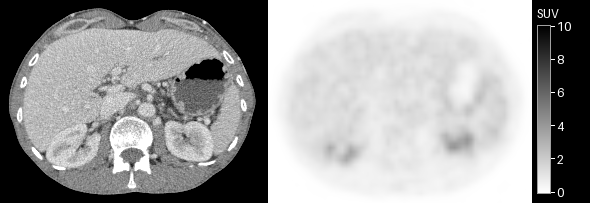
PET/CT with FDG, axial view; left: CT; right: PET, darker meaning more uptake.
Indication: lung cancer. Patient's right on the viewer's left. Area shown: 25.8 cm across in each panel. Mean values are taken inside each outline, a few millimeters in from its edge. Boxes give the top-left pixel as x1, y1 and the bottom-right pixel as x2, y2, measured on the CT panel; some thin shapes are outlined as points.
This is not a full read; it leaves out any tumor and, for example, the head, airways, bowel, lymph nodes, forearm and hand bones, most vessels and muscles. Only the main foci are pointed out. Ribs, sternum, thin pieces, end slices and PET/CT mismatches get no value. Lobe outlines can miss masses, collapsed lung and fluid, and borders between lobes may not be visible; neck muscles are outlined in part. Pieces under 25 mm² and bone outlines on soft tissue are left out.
Abdomen.
Anatomy and uptake:
- Left kidney: x1=165 y1=120 x2=212 y2=161; SUVmean 1.9, above the liver
- Right kidney: x1=46 y1=125 x2=99 y2=167; SUVmean 1.8, above the liver
- Liver: x1=23 y1=28 x2=213 y2=150; SUVmean 1.3
- Spleen: x1=209 y1=86 x2=239 y2=153; SUVmean 1.7, above the liver
- Stomach: x1=169 y1=57 x2=225 y2=114; SUVmean 1.2, similar to the liver
- Aorta: x1=137 y1=102 x2=155 y2=116
- Inferior vena cava: x1=100 y1=92 x2=127 y2=116; SUVmean 1.0, below the liver
- Portal and splenic vein: x1=109 y1=66 x2=121 y2=77 and x1=106 y1=85 x2=121 y2=91
- Left deep back muscles: x1=140 y1=166 x2=201 y2=191; SUVmean 0.6
- Right deep back muscles: x1=66 y1=169 x2=127 y2=191; SUVmean 0.5
- Left psoas: x1=154 y1=126 x2=165 y2=154
- Right psoas: x1=100 y1=131 x2=108 y2=158
- Vertebrae (parts of two levels): x1=109 y1=117 x2=152 y2=171 and x1=140 y1=155 x2=150 y2=171 and x1=134 y1=162 x2=144 y2=170 and x1=119 y1=163 x2=128 y2=170 and x1=128 y1=172 x2=135 y2=187
- Right ribs: x1=29 y1=54 x2=38 y2=65 and x1=20 y1=77 x2=25 y2=87 and x1=17 y1=109 x2=21 y2=121 and x1=32 y1=148 x2=41 y2=158
- Left ribs: x1=223 y1=51 x2=233 y2=62 and x1=237 y1=75 x2=242 y2=85 and x1=242 y1=100 x2=245 y2=110 and x1=228 y1=137 x2=236 y2=150 and x1=199 y1=162 x2=213 y2=165